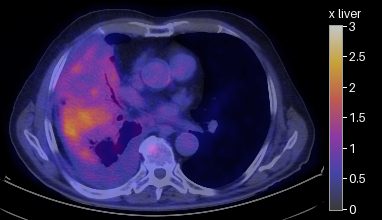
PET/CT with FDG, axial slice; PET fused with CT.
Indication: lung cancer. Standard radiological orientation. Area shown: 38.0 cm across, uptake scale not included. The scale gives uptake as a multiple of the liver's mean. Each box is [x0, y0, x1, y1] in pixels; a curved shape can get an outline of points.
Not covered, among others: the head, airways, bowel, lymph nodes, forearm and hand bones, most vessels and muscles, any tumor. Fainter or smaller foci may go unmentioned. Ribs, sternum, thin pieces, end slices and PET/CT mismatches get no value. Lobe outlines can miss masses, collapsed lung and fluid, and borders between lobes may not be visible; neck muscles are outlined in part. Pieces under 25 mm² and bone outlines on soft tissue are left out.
Thoracic level.
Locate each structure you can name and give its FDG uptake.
[{"structure": "left lower lobe", "location": "[183, 107, 268, 186]", "uptake": "mean uptake 0.2 times the liver's"}, {"structure": "left upper lobe", "location": "[175, 33, 268, 120]", "uptake": "mean uptake 0.2 times the liver's"}, {"structure": "right upper lobe", "location": "[106, 34, 127, 42]"}, {"structure": "left atrium", "location": "[156, 103, 172, 115]"}, {"structure": "right atrium", "location": "[134, 62, 140, 71]"}, {"structure": "aorta", "location": "[142, 61, 169, 88] and [175, 132, 199, 155]", "uptake": "mean uptake 0.8 times the liver's"}, {"structure": "main pulmonary artery", "location": "[170, 53, 193, 79]"}, {"structure": "pulmonary artery", "location": "[210, 122, 217, 130]"}, {"structure": "left deep back muscles", "location": "[163, 188, 189, 201]"}, {"structure": "right deep back muscles", "location": "[130, 187, 154, 201]"}, {"structure": "left scapula", "location": "[259, 132, 296, 169]"}, {"structure": "right scapula", "location": "[25, 130, 46, 159]"}, {"structure": "sternum", "location": "[145, 24, 173, 36]"}, {"structure": "vertebrae (parts of two levels)", "location": "[133, 140, 186, 192] and [156, 187, 161, 198]", "uptake": "mean uptake 0.7 times the liver's"}, {"structure": "right ribs", "location": "[49, 54, 66, 90] and [45, 120, 57, 152] and outline 141,165 146,172 127,194 91,197 79,192 72,185 76,182 98,191 111,190 130,180"}, {"structure": "left ribs", "location": "[219, 27, 236, 36] and [268, 80, 276, 114] and [242, 145, 266, 181] and outline 177,164 181,172 190,181 201,187 211,189 213,193 206,195 189,191 174,173"}]
An area of increased uptake lies in the chest, right of the midline, covering [63, 95, 111, 144]; peak uptake 2.2 times the liver's mean. Focal uptake in the chest, right of the midline, at [79, 148, 90, 158]: peak uptake 1.7 times the liver's mean.